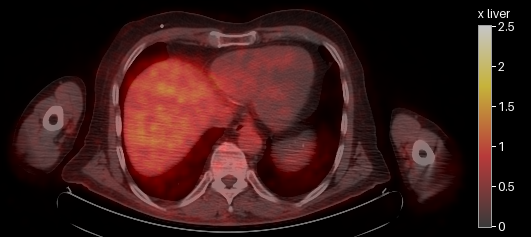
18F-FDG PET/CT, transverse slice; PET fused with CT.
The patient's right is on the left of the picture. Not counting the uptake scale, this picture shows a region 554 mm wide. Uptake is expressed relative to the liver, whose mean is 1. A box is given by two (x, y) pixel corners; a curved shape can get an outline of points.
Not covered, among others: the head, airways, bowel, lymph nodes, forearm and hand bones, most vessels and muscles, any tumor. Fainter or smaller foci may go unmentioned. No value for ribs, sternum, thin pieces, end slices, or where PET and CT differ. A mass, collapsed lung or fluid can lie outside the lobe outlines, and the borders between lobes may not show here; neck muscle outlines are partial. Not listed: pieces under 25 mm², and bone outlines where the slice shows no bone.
Lower chest and upper abdomen.
Anatomy and uptake:
Liver: (124, 62)-(217, 171); here 1.0 times the whole liver's mean
Left lower lobe: (257, 113)-(341, 195); mean uptake 0.3 times the liver's
Right lower lobe: outline (213, 129) (223, 129) (210, 146) (190, 192) (182, 198) (164, 199) (147, 194) (133, 179) (127, 159) (133, 170) (140, 175) (163, 175) (181, 163) (202, 136) and (119, 93)-(124, 104); mean uptake 0.5 times the liver's
Right middle lobe: outline (157, 43) (164, 44) (164, 57) (148, 63) (138, 71) (120, 95) (124, 77) (134, 59) (143, 50)
Left upper lobe: (316, 63)-(342, 115) and (320, 47)-(329, 60); mean uptake 0.1 times the liver's
Spleen: (275, 136)-(310, 167)
Myocardium: outline (294, 47) (306, 51) (313, 62) (314, 78) (309, 95) (293, 118) (280, 124) (268, 123) (253, 109) (249, 97) (274, 59); mean uptake 0.4 times the liver's
Right atrium: (221, 93)-(236, 102)
Left ventricle: (262, 54)-(307, 113); mean uptake 0.4 times the liver's
Right ventricle: (214, 46)-(287, 99); mean uptake 0.6 times the liver's
Aorta: (238, 130)-(261, 153); mean uptake 0.7 times the liver's
Inferior vena cava: (206, 105)-(232, 126); mean uptake 0.8 times the liver's
Left deep back muscles: (234, 194)-(276, 214); mean uptake 0.3 times the liver's
Right deep back muscles: (189, 194)-(225, 215); mean uptake 0.3 times the liver's
Left humerus: (412, 140)-(433, 164); mean uptake 0.1 times the liver's
Right humerus: (43, 105)-(63, 130); mean uptake 0.2 times the liver's
Sternum: (215, 33)-(250, 46)
Vertebrae (parts of two levels): (211, 143)-(246, 187) and (215, 186)-(244, 202)
Right ribs: (124, 46)-(142, 70) and (113, 85)-(117, 104) and (116, 116)-(121, 135) and (117, 146)-(124, 170) and outline (207, 172) (211, 179) (204, 191) (198, 197) (182, 205) (183, 200) (200, 184) and (131, 185)-(161, 209)
Left ribs: (326, 44)-(343, 68) and (343, 83)-(348, 103) and (341, 115)-(346, 133) and (334, 145)-(342, 170) and outline (252, 170) (260, 186) (275, 200) (260, 195) (248, 181) (247, 176) and (295, 183)-(326, 206)